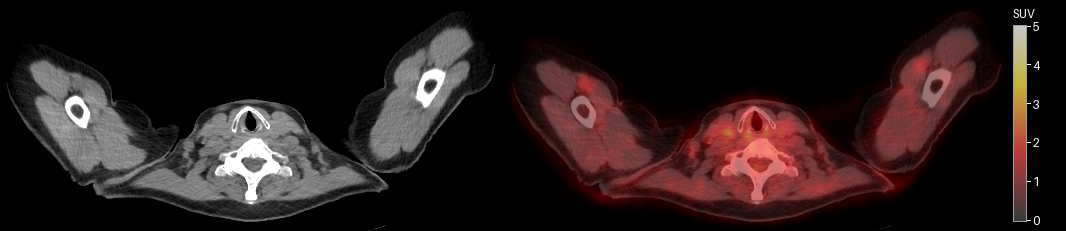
18F-FDG PET/CT, axial view; CT on the left, PET fused with CT on the right.
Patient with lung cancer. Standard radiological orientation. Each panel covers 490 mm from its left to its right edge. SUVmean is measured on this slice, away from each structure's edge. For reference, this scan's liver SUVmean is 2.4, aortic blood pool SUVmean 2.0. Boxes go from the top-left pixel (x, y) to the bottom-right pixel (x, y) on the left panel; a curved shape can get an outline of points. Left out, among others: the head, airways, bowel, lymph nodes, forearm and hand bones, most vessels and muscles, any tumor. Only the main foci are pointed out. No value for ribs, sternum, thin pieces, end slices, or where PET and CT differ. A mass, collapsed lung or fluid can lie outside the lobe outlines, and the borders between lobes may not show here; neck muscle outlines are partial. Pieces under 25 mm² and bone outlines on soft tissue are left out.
Level of the lower cervical spine.
On this slice:
- Left deep back muscles (part): (259, 177) to (286, 198); SUVmean 1.2
- Right deep back muscles (part): (217, 177) to (243, 197); SUVmean 1.2
- Left humerus: (417, 67) to (444, 105); SUVmean 0.6
- Right humerus: (65, 96) to (89, 127); SUVmean 0.8
- Vertebrae (parts of two levels): outline (250, 140) (260, 140) (274, 153) (282, 156) (286, 156) (288, 158) (288, 160) (284, 163) (280, 160) (275, 153) (273, 153) (271, 155) (271, 158) (278, 163) (278, 168) (275, 171) (266, 173) (260, 178) (254, 189) (255, 198) (253, 200) (249, 200) (246, 198) (248, 184) (245, 177) (235, 170) (232, 169) (228, 171) (225, 166) (224, 161) (219, 158) (220, 154) (227, 154) (228, 153) (230, 153) (229, 155) (232, 158) (235, 157) (237, 154) (236, 150) and (216, 166) to (228, 174) and (282, 167) to (290, 175); SUVmean 1.8